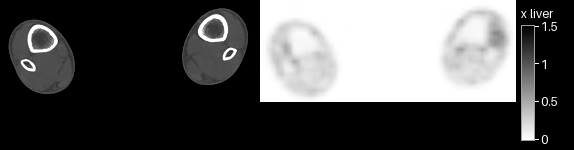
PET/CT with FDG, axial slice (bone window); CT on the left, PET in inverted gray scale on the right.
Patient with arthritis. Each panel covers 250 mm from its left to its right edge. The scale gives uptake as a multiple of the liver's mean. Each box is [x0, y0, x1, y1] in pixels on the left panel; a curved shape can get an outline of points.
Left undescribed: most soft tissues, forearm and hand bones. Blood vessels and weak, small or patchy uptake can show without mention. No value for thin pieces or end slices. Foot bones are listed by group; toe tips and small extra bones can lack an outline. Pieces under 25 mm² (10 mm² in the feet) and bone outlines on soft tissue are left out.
The slice passes through the lower legs.
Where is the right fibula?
At [20, 59, 36, 72].
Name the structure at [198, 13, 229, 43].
Left tibia, mean uptake 0.1 times the liver's.
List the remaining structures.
Right tibia: [26, 24, 57, 53]; mean uptake 0.1 times the liver's
Left fibula: [223, 47, 237, 61]